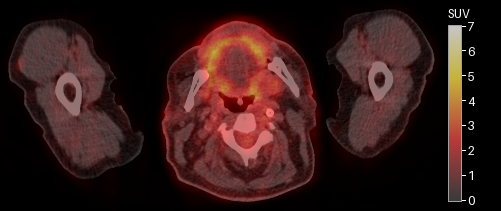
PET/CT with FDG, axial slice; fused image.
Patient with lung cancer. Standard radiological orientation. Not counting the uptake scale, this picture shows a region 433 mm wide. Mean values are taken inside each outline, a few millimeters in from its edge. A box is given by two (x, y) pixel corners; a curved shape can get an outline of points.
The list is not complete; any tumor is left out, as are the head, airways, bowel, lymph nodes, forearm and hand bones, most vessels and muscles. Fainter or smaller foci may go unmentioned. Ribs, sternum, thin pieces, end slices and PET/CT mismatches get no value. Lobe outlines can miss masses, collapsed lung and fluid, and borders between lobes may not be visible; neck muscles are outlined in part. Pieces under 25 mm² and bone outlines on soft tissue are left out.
Level of the upper cervical spine.
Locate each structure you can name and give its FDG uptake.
Anatomy and uptake:
- Left humerus: (369, 60)-(392, 100); SUVmean 0.6
- Right humerus: (55, 71)-(80, 114); SUVmean 0.7
- Cervical vertebrae (parts of two levels): (233, 113)-(254, 132) and (269, 122)-(274, 129) and outline (221, 124) (225, 124) (226, 132) (232, 130) (232, 138) (242, 149) (251, 149) (261, 133) (271, 138) (258, 147) (255, 157) (249, 157) (246, 165) (241, 153) (224, 140) (224, 135) (219, 129) and (262, 132)-(271, 137); SUVmean 1.9
An area of increased uptake lies at the level of the upper neck, over 4 cm in front of the spine, covering (202, 34)-(267, 103); peak SUV 4.6 in this picture. Focal uptake at the level of the upper neck, near the midline, in front of the spine, at (243, 73)-(264, 102): peak SUV 3.9 in this picture. There is a focus of increased uptake at the level of the upper neck, left of the midline, in front of the spine (peak SUV 3.0 in this picture), at (268, 80)-(277, 92). Focal uptake at the level of the upper neck, left of the midline, next to the spine, at (261, 115)-(268, 122): peak SUV 2.9 in this picture.